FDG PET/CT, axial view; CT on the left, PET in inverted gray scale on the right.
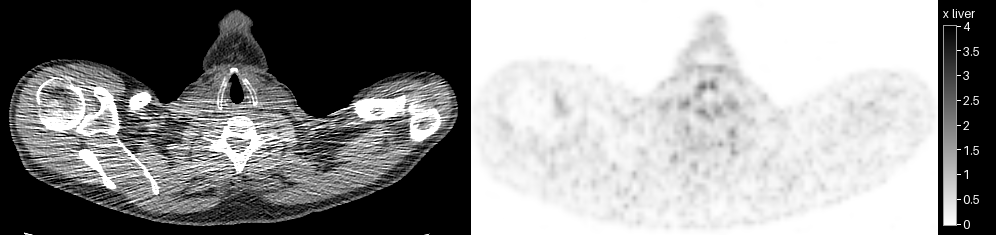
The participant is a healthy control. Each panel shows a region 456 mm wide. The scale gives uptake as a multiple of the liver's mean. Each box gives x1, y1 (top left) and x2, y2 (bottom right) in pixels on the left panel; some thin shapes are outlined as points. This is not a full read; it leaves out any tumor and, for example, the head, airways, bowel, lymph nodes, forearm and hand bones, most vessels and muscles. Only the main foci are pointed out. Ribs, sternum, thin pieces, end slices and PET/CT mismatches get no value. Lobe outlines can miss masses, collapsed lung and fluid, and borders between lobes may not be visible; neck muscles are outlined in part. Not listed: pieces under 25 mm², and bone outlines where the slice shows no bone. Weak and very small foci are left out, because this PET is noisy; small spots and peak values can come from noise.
The slice passes through the lower neck.
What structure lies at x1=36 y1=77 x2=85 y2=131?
Right humerus, mean uptake 0.1 times the liver's.
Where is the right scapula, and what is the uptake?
At x1=75 y1=87 x2=118 y2=136 and outline 82,149 91,149 95,153 103,171 114,184 114,188 107,186 100,175 80,157 78,153 and x1=125 y1=149 x2=157 y2=193; mean uptake 0.3 times the liver's.
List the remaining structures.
Left deep back muscles (part): x1=246 y1=153 x2=273 y2=186; mean uptake 0.4 times the liver's
Cervical vertebrae (parts of two levels): x1=228 y1=116 x2=251 y2=124 and outline 225,127 231,127 235,133 247,132 254,127 257,135 273,133 278,138 260,144 248,156 241,171 237,171 225,152 211,151 212,142 203,138 206,133 219,136; mean uptake 0.6 times the liver's
Right clavicle: x1=129 y1=92 x2=150 y2=111
Left scapula: x1=407 y1=97 x2=439 y2=141; mean uptake 0.3 times the liver's
Left clavicle: x1=353 y1=96 x2=406 y2=119; mean uptake 0.4 times the liver's
Right deep back muscles (part): x1=200 y1=156 x2=230 y2=188; mean uptake 0.5 times the liver's
Focal uptake in the lower neck, near the midline, in front of the spine, at x1=226 y1=82 x2=236 y2=95: peak uptake 2.3 times the liver's mean. Focal uptake in the lower neck, near the midline, in front of the spine, at x1=238 y1=81 x2=245 y2=89: peak uptake 2.2 times the liver's mean. There is a focus of increased uptake in the lower neck, right of the midline, in front of the spine (peak uptake 2.0 times the liver's mean), at x1=210 y1=100 x2=218 y2=107.